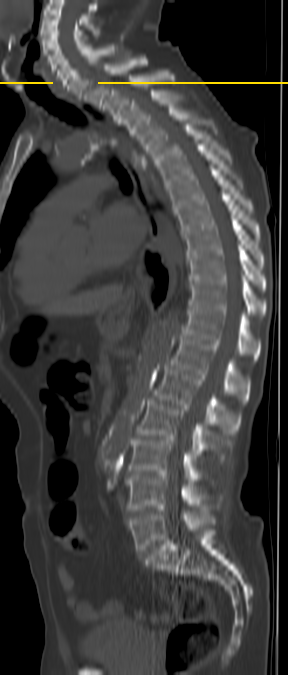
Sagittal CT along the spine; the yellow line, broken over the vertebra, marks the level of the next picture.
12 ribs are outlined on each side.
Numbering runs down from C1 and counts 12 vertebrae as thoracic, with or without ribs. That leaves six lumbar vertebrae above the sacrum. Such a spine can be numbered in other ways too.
The slice is at C7.
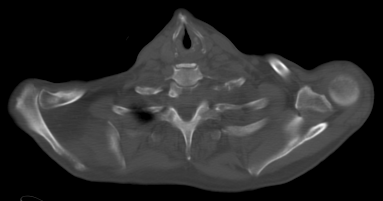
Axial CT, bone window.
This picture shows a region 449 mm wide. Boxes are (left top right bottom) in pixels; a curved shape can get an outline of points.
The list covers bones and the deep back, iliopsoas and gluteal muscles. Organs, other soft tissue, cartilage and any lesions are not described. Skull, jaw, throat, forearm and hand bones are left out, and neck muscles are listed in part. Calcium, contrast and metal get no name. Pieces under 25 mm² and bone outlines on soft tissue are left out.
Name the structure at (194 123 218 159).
Left deep back muscles.
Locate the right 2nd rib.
At (113 106 129 114) and (148 106 164 111).
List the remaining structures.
Part of T2: outline 203,103 216,111 219,117 208,118 195,127 187,158 182,132 168,121 158,119 157,115 173,108 182,121 188,122
Left clavicle: (271 59 289 77)
Right deep back muscles: (154 124 182 158)
Left scapula: outline 292,115 303,117 299,127 301,133 320,122 327,125 285,159 272,162 258,173 250,174 250,166 260,163 284,146 283,127 and (296 85 331 111)
Right 1st rib: (135 86 162 94)
Right scapula: outline 28,90 38,93 39,114 66,152 58,152 31,127 19,106 19,101 and (110 135 118 153)
Right clavicle: (39 90 82 106)
C7 vertebra: (164 67 214 84)
Left 1st rib: (212 76 244 89)
Left humerus: (329 73 358 106)
Part of T3: (212 132 219 138)
Part of C6: (177 64 195 67)
Left 3rd rib: (222 121 262 135)
Part of T1: (168 84 185 97) and (188 84 197 89)
Left 2nd rib: (210 104 240 110) and (242 99 266 109)